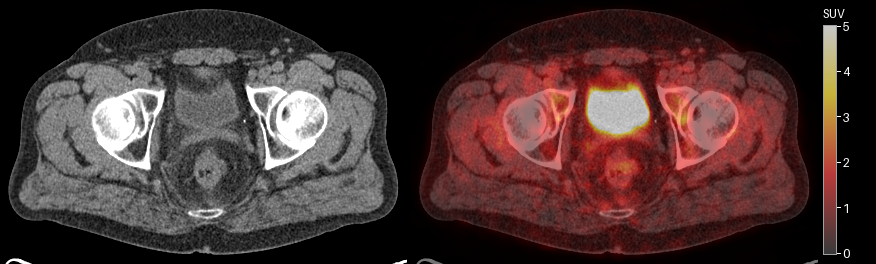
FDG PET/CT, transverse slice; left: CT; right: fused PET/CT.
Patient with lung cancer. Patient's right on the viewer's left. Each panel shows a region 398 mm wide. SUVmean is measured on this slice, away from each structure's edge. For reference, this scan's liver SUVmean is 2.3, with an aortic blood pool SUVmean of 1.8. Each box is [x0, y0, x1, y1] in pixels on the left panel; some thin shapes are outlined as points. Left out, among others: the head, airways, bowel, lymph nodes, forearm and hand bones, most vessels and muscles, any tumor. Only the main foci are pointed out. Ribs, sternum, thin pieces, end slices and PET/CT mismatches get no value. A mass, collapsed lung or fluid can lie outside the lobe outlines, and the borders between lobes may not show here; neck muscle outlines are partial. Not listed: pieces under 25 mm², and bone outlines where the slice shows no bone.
Pelvis.
Urinary bladder, [175, 79, 238, 127], peak above SUV 5, the top of the scale. Left external iliac or femoral artery: [272, 61, 283, 71]. Right external iliac or femoral artery: [125, 66, 137, 74]. Left external iliac or femoral vein at [258, 66, 271, 80]. Right external iliac or femoral vein: [136, 69, 151, 82]. The left gluteus maximus is at [230, 166, 380, 231], SUVmean 0.7. Right gluteus maximus, [29, 170, 183, 232], SUVmean 0.7. Left gluteus medius [330, 112, 366, 171]: SUVmean 1.1. Right gluteus medius, [36, 109, 81, 174], SUVmean 1.1. The left gluteus minimus is at outline 338,101 342,103 345,115 342,135 328,159 320,162 312,160 335,122, SUVmean 1.3. Right gluteus minimus [70, 118, 109, 162]: SUVmean 1.5. Left iliopsoas, [275, 61, 323, 88], SUVmean 0.9. Right iliopsoas, [85, 66, 129, 89], SUVmean 1.2. Left hip bone around the acetabulum [246, 86, 314, 169]: SUVmean 1.6. Right hip bone around the acetabulum, [101, 89, 165, 169], SUVmean 1.5. Sacrum: [189, 209, 223, 217]. The left femur is at [276, 90, 328, 143], SUVmean 0.9. Right femur, [90, 95, 136, 143], SUVmean 0.8.